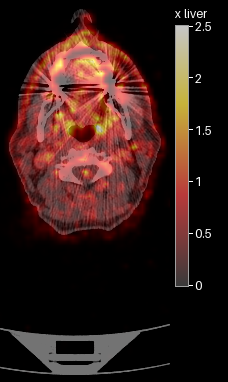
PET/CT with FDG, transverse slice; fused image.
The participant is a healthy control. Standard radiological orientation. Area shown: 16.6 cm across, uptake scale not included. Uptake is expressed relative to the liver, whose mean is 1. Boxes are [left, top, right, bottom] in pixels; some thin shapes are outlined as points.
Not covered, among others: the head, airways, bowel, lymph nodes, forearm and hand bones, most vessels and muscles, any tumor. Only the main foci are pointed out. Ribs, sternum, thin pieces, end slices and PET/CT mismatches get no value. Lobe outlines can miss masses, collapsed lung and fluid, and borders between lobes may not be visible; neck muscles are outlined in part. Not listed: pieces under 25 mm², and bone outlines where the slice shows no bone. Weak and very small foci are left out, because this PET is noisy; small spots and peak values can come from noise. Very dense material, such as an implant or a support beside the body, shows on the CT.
Level of the middle cervical spine.
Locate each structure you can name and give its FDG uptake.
On this slice:
- Cervical vertebra: [57, 148, 112, 184]; about 0.8 x liver
A focus of increased uptake lies at the level of the middle of the neck, left of the midline, in front of the spine, at [93, 116, 117, 134]; peak above the display maximum of 2.5 x liver. Focal uptake at the level of the middle of the neck, over 4 cm in front of the spine, near the midline, at [76, 58, 99, 67]: up to 2.1 x liver. Focal uptake at the level of the middle of the neck, over 4 cm in front of the spine, at [54, 59, 62, 70]: up to 2.0 x liver. A focus of increased uptake lies at the level of the middle of the neck, over 4 cm in front of the spine, at [95, 70, 103, 76]; up to 2.0 x liver. A focus of increased uptake lies at the level of the middle of the neck, right of the midline, in front of the spine, at [56, 112, 63, 119]; up to 2.0 x liver. There is a focus of increased uptake at the level of the middle of the neck, right of the midline, in front of the spine (up to 2.0 x liver), at [65, 121, 74, 134].